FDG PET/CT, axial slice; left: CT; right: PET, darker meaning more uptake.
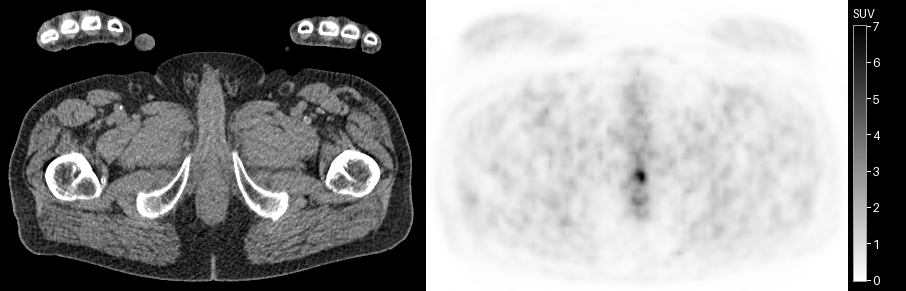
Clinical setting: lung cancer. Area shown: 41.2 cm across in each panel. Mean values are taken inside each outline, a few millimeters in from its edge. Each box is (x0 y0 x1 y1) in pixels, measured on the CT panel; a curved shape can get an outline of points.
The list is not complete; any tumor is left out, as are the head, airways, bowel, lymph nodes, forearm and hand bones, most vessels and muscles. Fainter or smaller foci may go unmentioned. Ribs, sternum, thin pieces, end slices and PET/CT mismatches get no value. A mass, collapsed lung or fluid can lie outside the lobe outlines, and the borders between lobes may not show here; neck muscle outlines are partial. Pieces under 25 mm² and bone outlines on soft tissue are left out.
The slice passes through the pelvis.
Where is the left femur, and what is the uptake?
At (326 149 379 197); SUVmean 0.8.
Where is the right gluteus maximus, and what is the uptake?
At (42 208 178 261); SUVmean 0.8.
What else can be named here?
Right inferior pubic (ischiopubic) ramus and ischium: outline 188,154 186,183 175,203 156,217 144,217 137,209 137,194 167,187; SUVmean 0.8
Left inferior pubic (ischiopubic) ramus and ischium: outline 233,151 257,187 271,193 287,194 286,209 276,220 264,217 248,206 237,184 231,158; SUVmean 0.7
Right femur: (45 152 101 200); SUVmean 0.8
Left gluteus maximus: (248 205 378 261); SUVmean 0.8
There is also increased uptake at (208 169 219 183) (peak above SUV 7, the top of the scale).